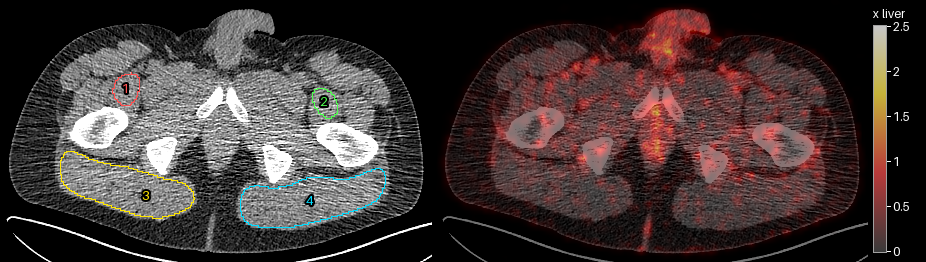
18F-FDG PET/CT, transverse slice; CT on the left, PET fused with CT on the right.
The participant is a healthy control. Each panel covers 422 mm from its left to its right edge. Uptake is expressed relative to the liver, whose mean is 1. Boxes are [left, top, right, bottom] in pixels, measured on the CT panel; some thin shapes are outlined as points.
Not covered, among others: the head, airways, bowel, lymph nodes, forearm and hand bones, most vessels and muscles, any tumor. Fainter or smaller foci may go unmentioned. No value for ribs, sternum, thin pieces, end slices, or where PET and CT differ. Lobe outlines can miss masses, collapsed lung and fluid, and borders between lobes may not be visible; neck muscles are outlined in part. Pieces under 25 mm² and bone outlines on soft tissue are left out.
Pelvic level.
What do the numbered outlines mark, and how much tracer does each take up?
1: right iliopsoas, mean uptake 0.2 times the liver's
2: left iliopsoas, mean uptake 0.2 times the liver's
3: right gluteus maximus, mean uptake 0.1 times the liver's
4: left gluteus maximus, mean uptake 0.2 times the liver's
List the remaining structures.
Left ischium: [263, 145, 291, 182]; mean uptake 0.4 times the liver's
Left pubic bone: [226, 86, 248, 125]; mean uptake 0.6 times the liver's
Right ischium: [146, 137, 176, 174]; mean uptake 0.4 times the liver's
Right pubic bone: [197, 86, 222, 119]; mean uptake 0.6 times the liver's
Left femur: [316, 123, 377, 166]; mean uptake 0.3 times the liver's
Right femur: [70, 107, 128, 148]; mean uptake 0.3 times the liver's